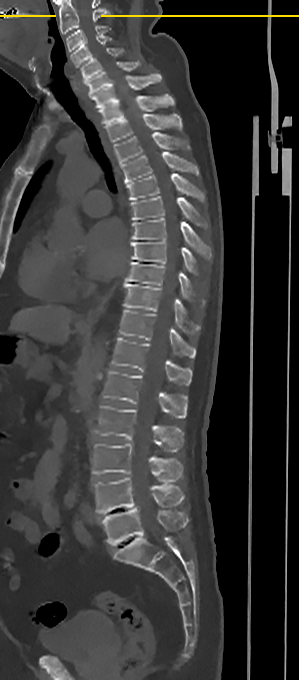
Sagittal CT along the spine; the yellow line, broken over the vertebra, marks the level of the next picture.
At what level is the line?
The line crosses the C2 vertebral body.
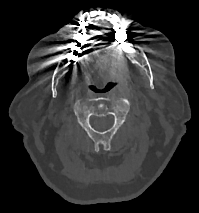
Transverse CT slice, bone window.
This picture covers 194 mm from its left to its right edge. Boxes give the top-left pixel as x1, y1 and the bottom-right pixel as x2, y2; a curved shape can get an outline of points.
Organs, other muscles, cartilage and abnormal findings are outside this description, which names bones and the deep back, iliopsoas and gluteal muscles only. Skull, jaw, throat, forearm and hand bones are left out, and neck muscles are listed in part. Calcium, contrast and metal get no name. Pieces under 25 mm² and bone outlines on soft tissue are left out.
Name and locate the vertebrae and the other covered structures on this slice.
C2 vertebra: x1=73 y1=97 x2=130 y2=153